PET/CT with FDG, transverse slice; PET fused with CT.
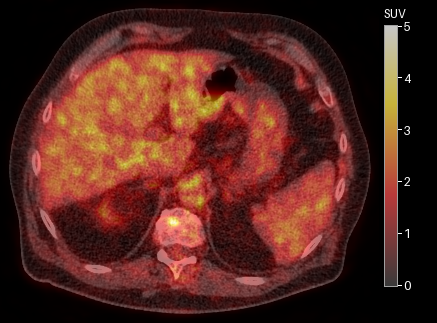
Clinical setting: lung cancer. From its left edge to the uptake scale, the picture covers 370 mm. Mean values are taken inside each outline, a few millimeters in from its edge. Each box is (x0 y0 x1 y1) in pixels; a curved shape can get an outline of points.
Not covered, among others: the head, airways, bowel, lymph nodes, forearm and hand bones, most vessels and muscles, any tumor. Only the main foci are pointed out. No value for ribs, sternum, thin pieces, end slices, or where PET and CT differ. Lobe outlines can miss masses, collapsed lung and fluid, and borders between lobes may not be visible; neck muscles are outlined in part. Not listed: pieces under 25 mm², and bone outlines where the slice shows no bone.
Abdomen.
[{"structure": "left adrenal gland", "location": "(227 192 232 200)"}, {"structure": "right adrenal gland", "location": "(136 175 152 192)"}, {"structure": "liver", "location": "(41 48 234 208)", "uptake": "SUVmean 2.4"}, {"structure": "spleen", "location": "(252 159 334 263)", "uptake": "SUVmean 2.0"}, {"structure": "stomach", "location": "(200 65 288 192)", "uptake": "SUVmean 1.6"}, {"structure": "aorta", "location": "(178 179 205 206)", "uptake": "SUVmean 2.4"}, {"structure": "inferior vena cava", "location": "(143 161 171 175)", "uptake": "SUVmean 1.8"}, {"structure": "portal and splenic vein", "location": "(147 125 163 138)"}, {"structure": "left deep back muscles", "location": "(181 267 242 295)", "uptake": "SUVmean 1.0"}, {"structure": "right deep back muscles", "location": "(110 261 169 288)", "uptake": "SUVmean 1.0"}, {"structure": "vertebrae (parts of two levels)", "location": "(156 207 199 232) and (163 239 194 246) and outline 158,255 166,256 173,261 180,261 192,256 195,261 194,263 186,263 175,277 172,269 163,261 158,260"}, {"structure": "right ribs", "location": "(70 73 75 80) and (43 102 51 121) and (33 152 38 175) and (41 210 57 238) and (86 266 111 272)"}, {"structure": "left ribs", "location": "(321 90 332 106) and (340 135 346 152) and (335 179 343 200) and (301 236 320 257) and (235 278 263 283)"}]